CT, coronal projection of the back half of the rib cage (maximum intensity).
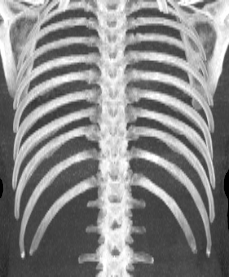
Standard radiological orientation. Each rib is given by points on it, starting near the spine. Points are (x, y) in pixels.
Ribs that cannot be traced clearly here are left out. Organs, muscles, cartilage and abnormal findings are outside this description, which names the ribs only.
Right 1st rib: (61, 3)
Right 3rd rib: (82, 4)
Right 4th rib: (82, 21) (62, 24) (41, 33)
Right 5th rib: (83, 40) (62, 42) (41, 51)
Right 6th rib: (83, 58) (62, 62) (41, 68)
Right 7th rib: (83, 75) (62, 79) (41, 89)
Right 8th rib: (83, 95) (62, 100) (42, 110)
Right 9th rib: (83, 113) (62, 121) (42, 134)
Right 10th rib: (83, 131) (62, 138) (42, 153)
Right 11th rib: (84, 155) (63, 165) (43, 184)
Right 12th rib: (85, 184) (64, 198) (44, 224)
Left 1st rib: (162, 3)
Left 3rd rib: (140, 4)
Left 4th rib: (141, 20) (162, 21)
Left 5th rib: (141, 37) (162, 38) (182, 46)
Left 6th rib: (141, 56) (162, 58) (183, 64)
Left 7th rib: (141, 75) (162, 77) (183, 86)
Left 8th rib: (141, 94) (162, 97) (183, 107)
Left 9th rib: (141, 112) (162, 118) (183, 128)
Left 10th rib: (141, 131) (162, 136) (184, 150)
Left 11th rib: (142, 153) (163, 163) (185, 179)
Left 12th rib: (143, 181) (164, 197) (186, 228)